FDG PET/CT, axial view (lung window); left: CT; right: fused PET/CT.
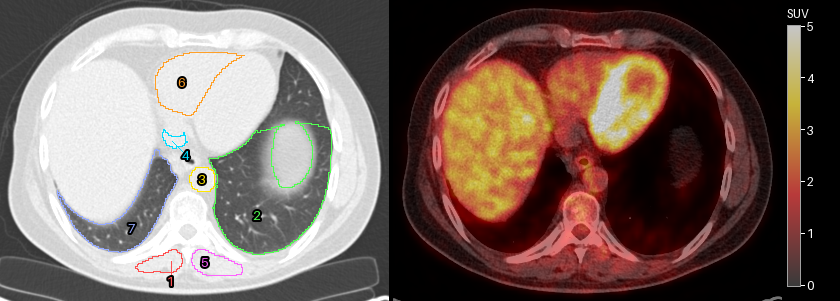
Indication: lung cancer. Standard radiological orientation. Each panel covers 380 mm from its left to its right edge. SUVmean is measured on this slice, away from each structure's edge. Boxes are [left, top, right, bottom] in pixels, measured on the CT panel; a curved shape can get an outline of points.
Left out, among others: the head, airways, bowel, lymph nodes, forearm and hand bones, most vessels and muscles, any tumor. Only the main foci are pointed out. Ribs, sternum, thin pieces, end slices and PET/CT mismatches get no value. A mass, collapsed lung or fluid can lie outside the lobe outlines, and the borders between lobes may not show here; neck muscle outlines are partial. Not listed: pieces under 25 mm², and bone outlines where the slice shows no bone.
Lower chest and upper abdomen.
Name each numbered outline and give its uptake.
1: right paraspinal muscles, mean SUV 1.1
2: lower lobe of the left lung, mean SUV 0.3, well below the liver
3: aorta, mean SUV 1.8, below the liver
4: IVC
5: left paraspinal muscles, mean SUV 1.2
6: right ventricle, mean SUV 2.2, below the liver
7: lower lobe of the right lung, mean SUV 0.5, well below the liver
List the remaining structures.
Liver: [48, 61, 154, 218]; mean SUV 3.0
Upper lobe of the left lung: [257, 52, 328, 131]; mean SUV 0.3, well below the liver
Heart muscle: outline 252,53 270,62 276,76 273,100 264,117 239,145 228,149 209,148 198,137 194,113 222,70; mean SUV 4.5, above the liver
Right atrium: [157, 106, 185, 135]; mean SUV 1.6, below the liver
Left ventricle: [205, 62, 268, 137]; mean SUV 3.5, above the liver
Sternum: [178, 34, 218, 45]
Vertebrae (parts of two levels): [157, 192, 208, 254] and [182, 247, 193, 260]; mean SUV 1.9
Right ribs: [71, 42, 102, 69] and [41, 84, 54, 118] and [40, 138, 47, 171] and [51, 195, 77, 243] and outline 168,223 170,229 152,253 128,262 115,260 145,246
Left ribs: [302, 61, 328, 98] and [332, 121, 341, 151] and [328, 167, 338, 200] and outline 207,222 220,239 242,259 235,259 217,248 205,231 and outline 315,224 318,224 318,228 307,245 284,262 280,262 285,259 292,247